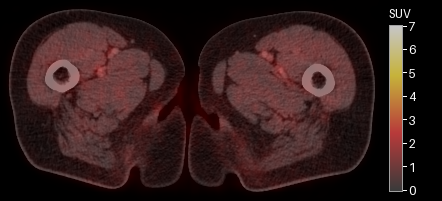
18F-FDG PET/CT, axial view; PET fused with CT.
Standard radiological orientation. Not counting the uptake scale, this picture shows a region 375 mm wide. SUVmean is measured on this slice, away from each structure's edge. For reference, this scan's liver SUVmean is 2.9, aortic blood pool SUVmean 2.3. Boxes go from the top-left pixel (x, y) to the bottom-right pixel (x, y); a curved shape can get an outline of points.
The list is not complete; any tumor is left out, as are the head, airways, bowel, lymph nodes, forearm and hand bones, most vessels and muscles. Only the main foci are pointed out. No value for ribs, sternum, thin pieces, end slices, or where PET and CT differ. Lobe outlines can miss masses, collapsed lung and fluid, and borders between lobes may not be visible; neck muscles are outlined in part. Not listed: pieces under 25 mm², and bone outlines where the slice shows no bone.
Upper thighs.
| Structure | Location | Uptake |
|---|---|---|
| left gluteus maximus | (272, 116) to (324, 164) | SUVmean 0.6 |
| right gluteus maximus | (60, 116) to (110, 163) | SUVmean 0.6 |
| left femur | (302, 64) to (334, 96) | SUVmean 0.7 |
| right femur | (45, 59) to (79, 91) | SUVmean 0.7 |